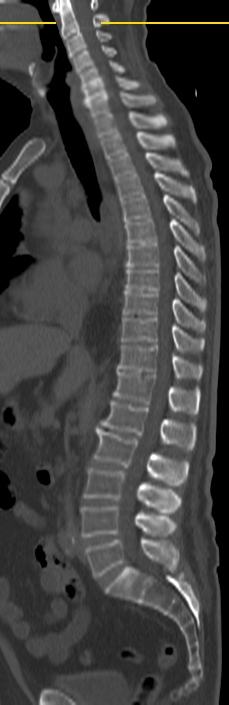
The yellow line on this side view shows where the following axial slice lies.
The line runs through the body of C2.
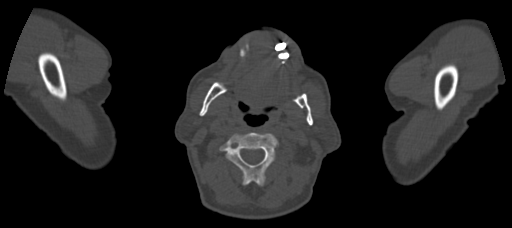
Transverse CT slice, bone window.
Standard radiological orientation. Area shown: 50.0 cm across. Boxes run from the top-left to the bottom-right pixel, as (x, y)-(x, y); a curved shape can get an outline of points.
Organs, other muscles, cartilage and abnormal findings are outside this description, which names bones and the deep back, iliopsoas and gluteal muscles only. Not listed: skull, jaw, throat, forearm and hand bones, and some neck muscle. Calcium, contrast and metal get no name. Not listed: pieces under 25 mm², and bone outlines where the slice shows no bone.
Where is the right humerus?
At (38, 51)-(66, 101).
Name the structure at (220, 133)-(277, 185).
C2 vertebra.
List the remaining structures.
Left humerus: (433, 62)-(458, 110)